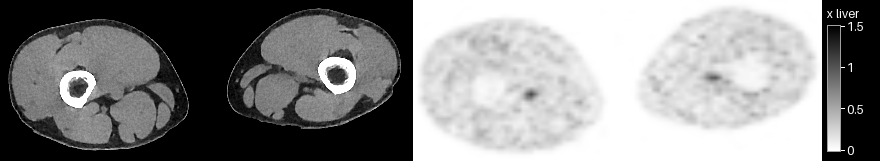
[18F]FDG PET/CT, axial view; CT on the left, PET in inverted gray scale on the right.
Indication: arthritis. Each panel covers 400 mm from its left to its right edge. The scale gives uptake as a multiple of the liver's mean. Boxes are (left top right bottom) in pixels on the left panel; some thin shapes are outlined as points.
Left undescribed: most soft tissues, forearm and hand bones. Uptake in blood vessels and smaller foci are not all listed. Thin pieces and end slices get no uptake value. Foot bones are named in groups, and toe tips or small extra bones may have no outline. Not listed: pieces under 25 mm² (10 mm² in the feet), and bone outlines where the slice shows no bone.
Thigh level.
Left femur, (318 56 357 93), mean uptake 0.1 times the liver's. Right femur, (58 70 96 107), mean uptake 0.1 times the liver's.